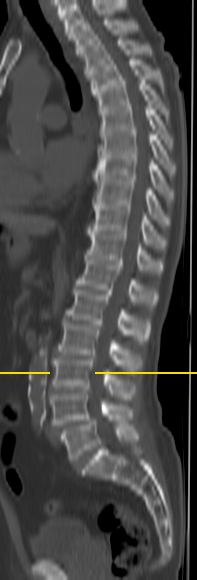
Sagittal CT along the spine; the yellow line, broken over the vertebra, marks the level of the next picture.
The line runs through the body of L3.
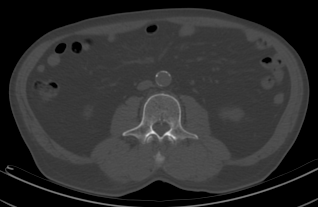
Transverse CT slice, bone window.
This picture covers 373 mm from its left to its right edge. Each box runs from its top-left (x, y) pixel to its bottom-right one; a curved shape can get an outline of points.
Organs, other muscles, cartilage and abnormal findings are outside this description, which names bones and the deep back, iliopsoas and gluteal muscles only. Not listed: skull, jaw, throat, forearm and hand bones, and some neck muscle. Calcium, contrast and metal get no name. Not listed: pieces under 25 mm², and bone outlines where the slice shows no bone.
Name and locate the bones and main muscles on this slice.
Part of L2: (157, 154) to (162, 160) and (147, 136) to (152, 141). L3 vertebra: (123, 93) to (197, 142). Left deep back muscles at (166, 141) to (218, 179). Right deep back muscles: (102, 140) to (153, 180). Left psoas at (182, 97) to (207, 132). The right psoas is at (112, 98) to (138, 132).